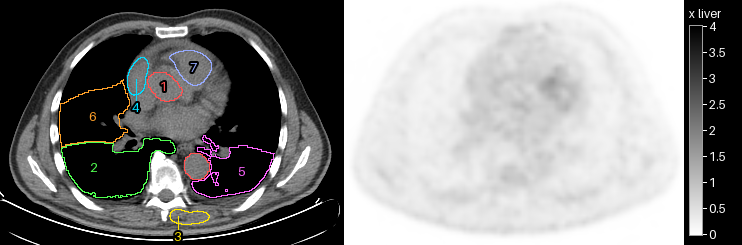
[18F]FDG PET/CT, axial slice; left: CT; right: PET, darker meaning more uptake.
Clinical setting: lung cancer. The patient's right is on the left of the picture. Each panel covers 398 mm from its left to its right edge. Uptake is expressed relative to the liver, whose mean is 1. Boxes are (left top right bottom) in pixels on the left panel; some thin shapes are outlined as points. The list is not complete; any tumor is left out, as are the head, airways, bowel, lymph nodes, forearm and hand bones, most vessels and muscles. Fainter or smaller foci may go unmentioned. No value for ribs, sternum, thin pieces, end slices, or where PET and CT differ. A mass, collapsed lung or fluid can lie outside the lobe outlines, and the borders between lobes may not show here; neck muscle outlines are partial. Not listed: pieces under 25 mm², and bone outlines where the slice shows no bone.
Chest.
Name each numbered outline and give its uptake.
1: aorta, mean uptake 0.7 times the liver's
2: right lower lobe, mean uptake 0.4 times the liver's
3: left deep back muscles, mean uptake 0.3 times the liver's
4: right atrium, mean uptake 0.7 times the liver's
5: left lower lobe, mean uptake 0.3 times the liver's
6: right middle lobe, mean uptake 0.3 times the liver's
7: right ventricle, mean uptake 0.7 times the liver's
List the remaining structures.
Left upper lobe: (193 33 280 152); mean uptake 0.3 times the liver's
Right upper lobe: (61 34 150 102); mean uptake 0.2 times the liver's
Myocardium: (206 84 222 101)
Left atrium: (157 107 204 135); mean uptake 0.7 times the liver's
Pulmonary artery: (223 150 228 155)
Right deep back muscles: (122 208 159 224); mean uptake 0.4 times the liver's
Left scapula: outline 307,147 309,148 309,151 305,163 283,184 278,185 292,172 300,156
Right scapula: outline 29,157 36,163 41,172 50,181 55,189 54,190 33,171 28,160
Sternum: (156 26 187 37)
Vertebrae (parts of two levels): (151 163 182 193) and (147 199 184 209) and (162 211 167 219); mean uptake 0.8 times the liver's
Right ribs: (71 44 91 68) and (51 92 60 111) and (51 125 58 143) and (55 154 64 173) and (72 189 100 209)
Left ribs: (252 42 271 67) and (279 89 286 114) and (279 128 286 148) and (270 158 279 176) and (234 188 263 211)